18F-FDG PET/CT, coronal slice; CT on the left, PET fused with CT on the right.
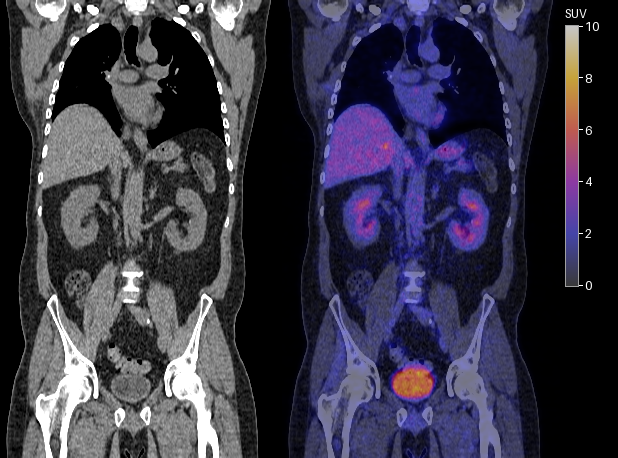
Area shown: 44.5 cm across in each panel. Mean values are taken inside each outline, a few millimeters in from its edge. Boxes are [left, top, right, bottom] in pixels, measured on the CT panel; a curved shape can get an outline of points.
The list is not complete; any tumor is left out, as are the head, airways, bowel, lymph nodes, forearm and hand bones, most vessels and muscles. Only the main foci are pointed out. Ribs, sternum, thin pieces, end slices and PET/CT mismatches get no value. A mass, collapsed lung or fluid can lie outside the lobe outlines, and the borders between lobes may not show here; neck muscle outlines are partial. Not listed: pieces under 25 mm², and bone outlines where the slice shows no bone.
The plane lies in the middle of the trunk.
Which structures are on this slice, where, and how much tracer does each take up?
| Structure | Location | Uptake |
|---|---|---|
| left adrenal gland | [149, 184, 157, 198] | - |
| right adrenal gland | [108, 175, 110, 181] | - |
| urinary bladder | [111, 374, 149, 399] | peak SUV 7.7 in this picture |
| left kidney | [166, 188, 206, 251] | SUVmean 2.9 |
| right kidney | [60, 184, 99, 247] | SUVmean 2.5 |
| liver | [43, 105, 129, 187] | SUVmean 3.1 |
| left lower lobe | [147, 105, 224, 147] | SUVmean 0.3 |
| right lower lobe | [51, 71, 120, 136] | SUVmean 0.5 |
| right middle lobe | [62, 64, 110, 87] | SUVmean 0.6 |
| left upper lobe | [149, 19, 220, 117] | SUVmean 0.4 |
| right upper lobe | [65, 24, 120, 70] | SUVmean 0.5 |
| pancreas | [170, 161, 188, 172] | - |
| stomach | [149, 141, 180, 160] | SUVmean 2.9 |
| left atrium | [117, 86, 151, 119] | SUVmean 2.0 |
| aorta | [125, 169, 141, 237] and [137, 45, 157, 61] | SUVmean 2.1 |
| left iliac vein | [127, 304, 147, 326] and [156, 336, 164, 352] | SUVmean 1.8 |
| right iliac vein | outline 116,298 120,302 120,307 112,319 108,328 107,337 103,341 102,334 104,327 107,324 109,313 | SUVmean 1.5 |
| inferior vena cava | [111, 156, 120, 196] | - |
| portal and splenic vein | [163, 167, 169, 172] | - |
| pulmonary artery | [118, 69, 136, 82] and [146, 66, 165, 78] | SUVmean 1.7 |
| left gluteus medius | [207, 308, 230, 376] | SUVmean 0.8 |
| right gluteus medius | [27, 310, 51, 395] | SUVmean 0.7 |
| left gluteus minimus | [199, 327, 216, 382] | SUVmean 1.1 |
| right gluteus minimus | [43, 325, 63, 388] | SUVmean 1.5 |
| left iliopsoas | [148, 280, 199, 358] | SUVmean 0.8 |
| right iliopsoas | [60, 263, 113, 358] | SUVmean 0.8 |
| left ilium and acetabulum | outline 203,293 211,298 211,301 199,325 195,367 191,373 181,373 173,382 170,380 169,395 167,395 164,388 166,368 170,360 182,355 188,346 192,332 198,322 200,297 | SUVmean 0.9 |
| left pubic bone | [141, 407, 150, 425] | SUVmean 1.1 |
| right ilium and acetabulum | outline 51,295 56,295 59,320 69,339 82,356 91,362 94,368 97,383 96,397 93,397 92,385 89,382 87,384 82,378 66,376 64,373 64,343 62,342 60,330 48,307 48,300 | SUVmean 1.0 |
| right pubic bone | [114, 409, 124, 427] | SUVmean 1.1 |
| left clavicle | [178, 6, 187, 12] | - |
| right clavicle | [87, 6, 97, 14] | - |
| left femur | [172, 372, 218, 457] | SUVmean 0.7 |
| right femur | [35, 374, 90, 457] | SUVmean 0.7 |
| left humerus | [211, 0, 242, 18] | SUVmean 0.4 |
| right humerus | [35, 0, 65, 18] | SUVmean 0.4 |
| left scapula | [216, 17, 233, 29] and [196, 4, 202, 12] | SUVmean 1.0 |
| right scapula | [75, 4, 80, 10] and [49, 17, 57, 20] | - |
| vertebrae (parts of four levels) | [113, 0, 120, 3] and [125, 0, 147, 10] and [152, 0, 158, 3] and [133, 11, 138, 14] and [122, 272, 141, 290] and [123, 298, 135, 301] | SUVmean 1.6 |
| right ribs | [87, 23, 97, 31] and [70, 38, 77, 44] and [59, 62, 63, 70] and [52, 79, 58, 91] and [49, 94, 54, 104] and [45, 109, 50, 117] and [45, 124, 49, 134] and [43, 145, 47, 157] and [38, 171, 42, 181] and [38, 206, 40, 215] | - |
| left ribs | [174, 17, 185, 25] and [191, 32, 199, 40] and [207, 56, 213, 65] and [217, 83, 220, 93] and [221, 103, 225, 112] and [222, 118, 227, 127] and [224, 133, 229, 145] and [227, 158, 231, 170] and [229, 184, 232, 192] and [224, 216, 228, 226] | - |
Increased uptake in or close to the left kidney lies at [174, 227, 178, 232], [186, 203, 193, 209] and [186, 235, 189, 239]; highest among them: peak SUV 5.7 in this picture. On PET there is increased uptake at [76, 199, 86, 207] and [87, 223, 88, 228], in or next to the right kidney (highest among them: peak SUV 5.3 in this picture).